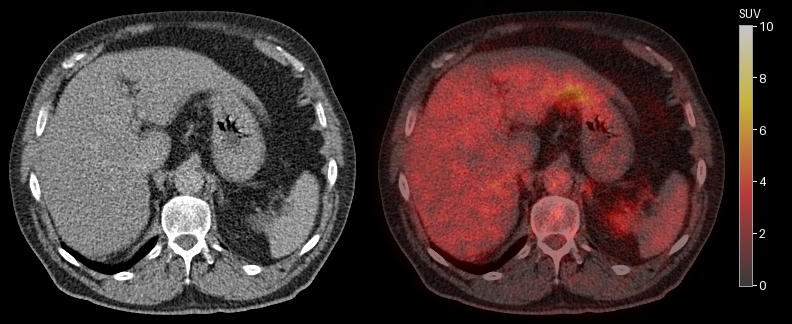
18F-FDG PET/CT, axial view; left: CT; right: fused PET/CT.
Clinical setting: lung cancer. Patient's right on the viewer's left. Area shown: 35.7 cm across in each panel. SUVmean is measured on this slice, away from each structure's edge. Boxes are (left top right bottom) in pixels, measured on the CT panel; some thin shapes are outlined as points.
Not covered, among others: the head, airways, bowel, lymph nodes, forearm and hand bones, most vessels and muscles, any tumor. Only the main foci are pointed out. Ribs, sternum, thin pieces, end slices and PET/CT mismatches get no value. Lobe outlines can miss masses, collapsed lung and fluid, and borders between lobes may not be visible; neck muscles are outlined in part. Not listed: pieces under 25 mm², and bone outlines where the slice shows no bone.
Level of the lung bases and upper abdomen.
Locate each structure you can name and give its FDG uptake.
Anatomy and uptake:
Liver: (39 48 240 256); SUVmean 2.5 away from the focus
Right lower lobe: outline 153,238 155,244 152,248 123,270 104,273 94,270 84,262 99,263 105,268 123,266
Spleen: (264 171 318 257); SUVmean 1.9, below the liver
Stomach: (210 89 264 180); SUVmean 1.9; within 1 cm of its outline or inside it: peak SUV 5.6 in this picture
Aorta: (174 168 203 193); SUVmean 2.9, above the liver
Inferior vena cava: (139 158 160 173)
Left deep back muscles: (193 260 270 296); SUVmean 0.9
Right deep back muscles: (110 260 181 299); SUVmean 0.7
Vertebra: (162 197 212 274); SUVmean 2.3
Right ribs: (37 108 46 134) and (30 172 38 199) and (147 245 161 257) and (59 248 78 265) and (114 272 132 279)
Left ribs: (316 103 324 125) and (328 158 337 184) and (301 235 318 253) and (244 266 261 273)
Focal uptake at the edge of the liver, at (171 86 194 104): peak SUV 4.5 in this picture.